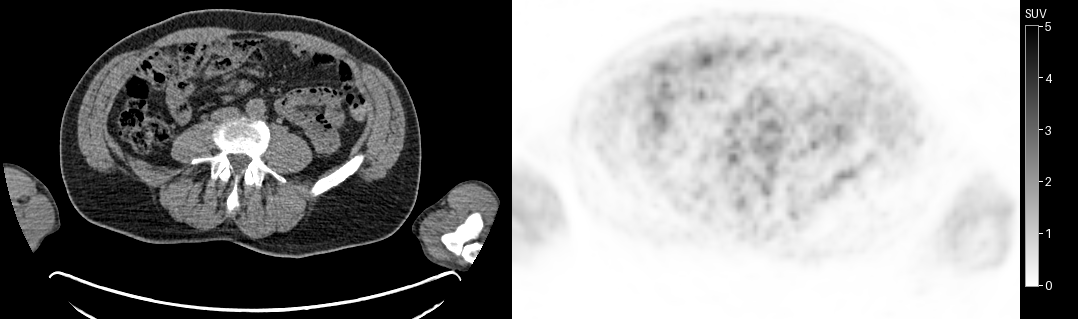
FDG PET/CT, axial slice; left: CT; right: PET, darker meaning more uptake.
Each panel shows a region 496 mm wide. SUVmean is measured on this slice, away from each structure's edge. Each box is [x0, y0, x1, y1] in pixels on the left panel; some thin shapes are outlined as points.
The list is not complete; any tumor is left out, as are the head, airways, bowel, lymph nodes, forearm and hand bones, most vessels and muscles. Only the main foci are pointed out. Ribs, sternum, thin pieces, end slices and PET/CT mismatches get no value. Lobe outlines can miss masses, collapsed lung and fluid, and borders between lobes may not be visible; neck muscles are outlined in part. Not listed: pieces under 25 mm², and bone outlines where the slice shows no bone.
Lower abdomen, at the iliac crests.
The aorta is at [246, 98, 265, 117], mean SUV 1.4. The IVC is at [212, 107, 236, 119]. Left paraspinal muscles [240, 183, 305, 236]: mean SUV 0.7. Right paraspinal muscles [161, 172, 227, 226]: mean SUV 0.6. Left psoas muscle [269, 126, 308, 171]: mean SUV 0.9. Right psoas muscle, [172, 121, 213, 160], mean SUV 0.6. Left iliac bone, outline 360,153 364,159 356,171 319,194 311,194 312,187 318,181 336,172, mean SUV 1.2. Left humerus [442, 213, 483, 254]: mean SUV 0.5. The vertebrae (parts of two levels) are at outline 252,123 259,124 266,137 265,151 260,153 260,160 285,182 266,172 257,185 254,173 248,168 252,156 245,152 228,152 225,155 228,165 214,179 210,163 192,163 221,152 217,143 221,130 228,140 245,136 251,131 and [220, 167, 228, 180] and [244, 170, 253, 183] and [228, 184, 236, 209], mean SUV 1.7.